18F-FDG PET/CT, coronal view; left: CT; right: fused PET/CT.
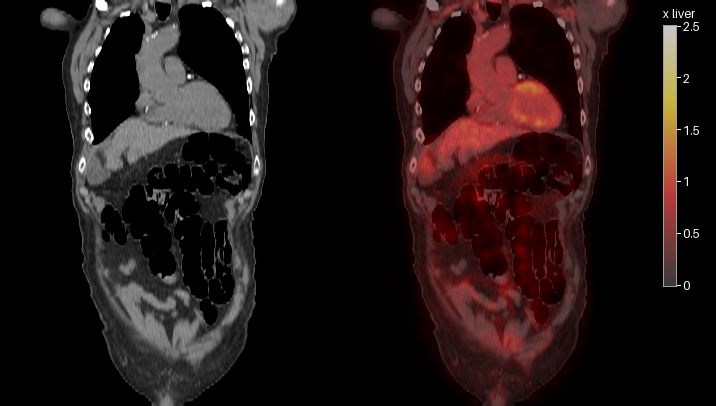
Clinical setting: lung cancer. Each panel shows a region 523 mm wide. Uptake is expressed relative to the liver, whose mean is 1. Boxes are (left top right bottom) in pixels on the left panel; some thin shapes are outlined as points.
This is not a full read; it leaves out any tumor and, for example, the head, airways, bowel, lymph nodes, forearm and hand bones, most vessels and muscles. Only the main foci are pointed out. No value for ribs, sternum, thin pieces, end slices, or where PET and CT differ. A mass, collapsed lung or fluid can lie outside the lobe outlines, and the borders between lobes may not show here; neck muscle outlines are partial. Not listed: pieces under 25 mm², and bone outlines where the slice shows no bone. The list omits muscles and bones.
The plane lies in the front part of the trunk.
The gallbladder is at (89 169 110 183), mean uptake 0.5 times the liver's. Liver, (104 119 193 168), here 0.8 times the whole liver's mean. Right middle lobe (89 81 136 143): mean uptake 0.1 times the liver's. Left upper lobe, (180 6 250 140), mean uptake 0.1 times the liver's. Right upper lobe, (91 16 143 96), mean uptake 0.1 times the liver's. Right thyroid lobe at (150 0 153 2). Myocardium outline 189,81 209,81 210,84 214,84 217,87 231,112 231,121 227,127 221,127 220,130 205,130 204,127 195,127 194,124 191,124 181,115 175,103 181,103 184,100 187,108 190,109 192,115 199,122 204,122 205,125 221,125 222,122 226,121 226,112 223,106 218,102 215,94 207,90 206,86 196,86 195,90 191,90 187,96 183,96 180,93 182,84 188,84: mean uptake 1.0 times the liver's. Right atrium (135 87 162 121): mean uptake 0.7 times the liver's. The left ventricle is at (176 87 225 124), mean uptake 0.8 times the liver's. The right ventricle is at (158 106 191 127), mean uptake 0.6 times the liver's. The aorta is at (136 28 178 102), mean uptake 0.7 times the liver's. The pulmonary artery is at (164 56 184 80), mean uptake 0.7 times the liver's.